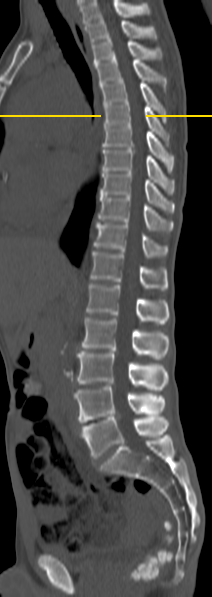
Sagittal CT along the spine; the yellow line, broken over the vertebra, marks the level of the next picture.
The line crosses the T6 vertebral body.
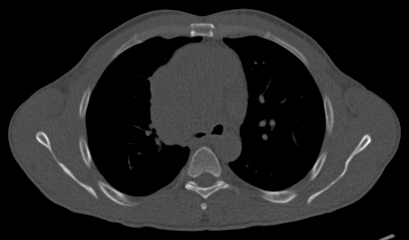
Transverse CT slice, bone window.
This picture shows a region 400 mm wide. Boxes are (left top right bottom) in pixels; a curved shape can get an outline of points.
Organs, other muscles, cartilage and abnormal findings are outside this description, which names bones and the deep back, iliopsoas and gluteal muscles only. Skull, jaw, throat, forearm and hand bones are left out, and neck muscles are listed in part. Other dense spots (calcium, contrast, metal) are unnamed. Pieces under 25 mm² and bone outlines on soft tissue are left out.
Part of T5: (201 203 206 209). T6 vertebra at (187 147 220 176) and (184 182 239 198). Left 3rd rib: (265 34 307 65). Left 4th rib at (325 97 332 133). The left 5th rib is at (311 154 326 179). Left 6th rib at (259 189 295 202). Right 3rd rib at (111 35 141 59). The right 4th rib is at (79 89 88 117). Right 5th rib: (80 138 90 167). The right 6th rib is at outline 100,181 109,188 121,192 130,202 136,204 123,205 114,201 100,188. The sternum is at (189 23 215 36). Left scapula at outline 366,134 370,136 370,142 352,157 343,175 308,202 313,193 325,187 342,172 346,160. Right scapula at outline 39,131 48,137 55,156 78,180 90,186 96,196 63,170 50,151 36,139 36,133. Left deep back muscles: (210 192 249 216). Right deep back muscles at (160 192 199 217).